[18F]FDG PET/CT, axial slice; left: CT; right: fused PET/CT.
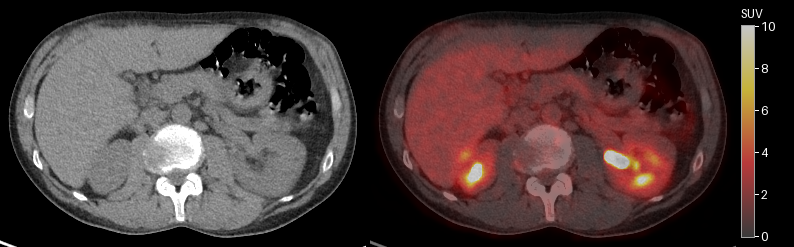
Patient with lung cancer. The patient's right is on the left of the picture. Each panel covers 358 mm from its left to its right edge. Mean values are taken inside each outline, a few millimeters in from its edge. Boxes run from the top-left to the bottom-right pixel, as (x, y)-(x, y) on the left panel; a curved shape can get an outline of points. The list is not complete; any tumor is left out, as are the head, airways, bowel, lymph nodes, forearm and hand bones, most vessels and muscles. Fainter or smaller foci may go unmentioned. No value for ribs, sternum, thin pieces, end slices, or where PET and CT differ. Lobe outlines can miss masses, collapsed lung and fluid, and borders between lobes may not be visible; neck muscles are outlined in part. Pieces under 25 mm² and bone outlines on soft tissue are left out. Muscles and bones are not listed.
Abdomen.
Anatomy and uptake:
- Left kidney: (233, 133)-(306, 192); mean SUV 3.9, well above the liver
- Right kidney: (88, 142)-(124, 192); above the display maximum of SUV 10
- Liver: (34, 27)-(229, 187); mean SUV 1.9
- Pancreas: (154, 73)-(218, 102); mean SUV 1.6, below the liver
- Stomach with its contents: (239, 74)-(272, 106); mean SUV 0.8, below the liver
- Aorta: (171, 103)-(190, 122); mean SUV 1.7, similar to the liver
- IVC: (141, 107)-(164, 126); mean SUV 1.5, below the liver
On PET there is increased uptake at (234, 149)-(285, 189) and (274, 150)-(291, 166), in or next to the left kidney (brightest of these: peak above the display maximum of SUV 10). On PET there is increased uptake at (89, 149)-(101, 161) and (90, 160)-(118, 188), in or next to the right kidney (brightest of these: peak above the display maximum of SUV 10).